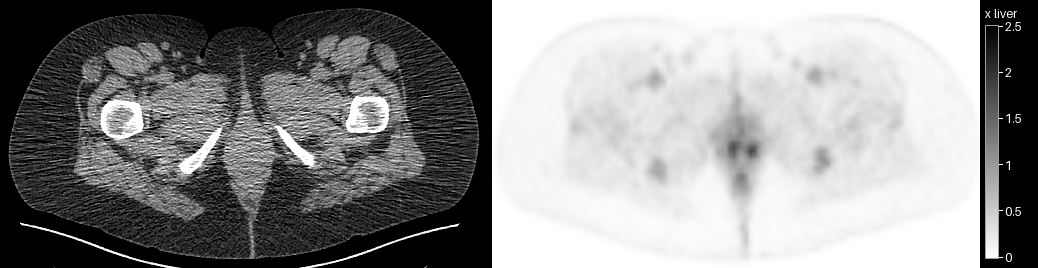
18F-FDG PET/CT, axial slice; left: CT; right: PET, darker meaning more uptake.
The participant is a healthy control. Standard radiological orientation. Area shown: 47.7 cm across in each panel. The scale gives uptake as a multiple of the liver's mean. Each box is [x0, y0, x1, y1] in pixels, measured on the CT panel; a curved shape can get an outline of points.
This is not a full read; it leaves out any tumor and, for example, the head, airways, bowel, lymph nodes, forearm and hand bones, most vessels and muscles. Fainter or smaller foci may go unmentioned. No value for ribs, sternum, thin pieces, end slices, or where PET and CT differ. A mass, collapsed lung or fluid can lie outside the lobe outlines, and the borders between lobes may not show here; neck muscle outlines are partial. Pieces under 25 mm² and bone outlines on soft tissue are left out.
Pelvic level.
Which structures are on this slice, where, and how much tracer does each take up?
[{"structure": "left gluteus maximus", "location": "[307, 133, 418, 209]", "uptake": "mean uptake 0.2 times the liver's"}, {"structure": "right gluteus maximus", "location": "outline 88,140 100,142 153,181 189,197 197,204 197,212 189,216 165,212 126,193 88,180 79,164 82,145", "uptake": "mean uptake 0.2 times the liver's"}, {"structure": "left inferior pubic (ischiopubic) ramus and ischium", "location": "outline 275,125 283,128 299,147 314,156 312,166 302,163 292,152 284,143"}, {"structure": "right inferior pubic (ischiopubic) ramus and ischium", "location": "outline 216,128 221,128 220,135 200,166 191,173 182,173 178,165 194,154", "uptake": "mean uptake 0.3 times the liver's"}, {"structure": "left femur", "location": "[346, 96, 388, 132]", "uptake": "mean uptake 0.4 times the liver's"}, {"structure": "right femur", "location": "[100, 100, 143, 139]", "uptake": "mean uptake 0.4 times the liver's"}]